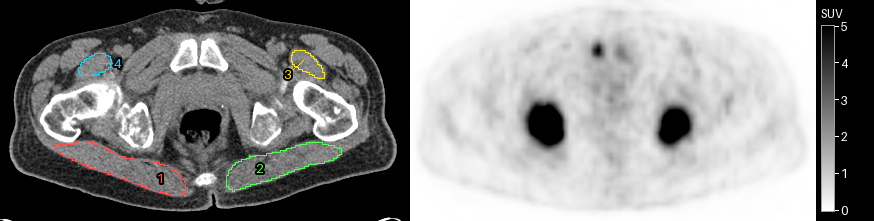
18F-FDG PET/CT, axial view; left: CT; right: PET, darker meaning more uptake.
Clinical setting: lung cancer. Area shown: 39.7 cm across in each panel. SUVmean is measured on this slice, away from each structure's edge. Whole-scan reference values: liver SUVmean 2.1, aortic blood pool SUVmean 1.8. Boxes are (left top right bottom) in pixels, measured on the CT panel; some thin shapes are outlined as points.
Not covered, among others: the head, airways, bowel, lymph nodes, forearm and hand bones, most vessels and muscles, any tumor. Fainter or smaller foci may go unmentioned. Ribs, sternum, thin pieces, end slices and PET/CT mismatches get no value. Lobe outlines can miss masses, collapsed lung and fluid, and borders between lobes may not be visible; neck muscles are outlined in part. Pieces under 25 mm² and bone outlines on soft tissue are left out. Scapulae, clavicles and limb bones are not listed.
Pelvis.
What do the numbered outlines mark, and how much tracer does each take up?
1: right gluteus maximus, SUVmean about 0.7
2: left gluteus maximus, SUVmean about 0.8
3: left iliopsoas, SUVmean about 0.8
4: right iliopsoas, SUVmean about 0.7
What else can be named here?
Left iliac or femoral artery: (278 44 285 51)
Right iliac or femoral artery: (114 45 120 52)
Right iliac or femoral vein: (121 47 130 54)
Left hip bone: (251 102 281 144) and (200 38 227 71); SUVmean about 2.0 outside the focus
Right hip bone: (118 102 153 147) and (171 39 196 72); overlapped by the focus
Coccyx or lowest sacrum: (197 173 214 184)
A focus of increased uptake lies in the right hip bone, at (117 104 153 146); peak over SUV 5, where the scale ends. Focal uptake in the left hip bone, at (249 108 279 144): peak over SUV 5, where the scale ends. Focal uptake in the right hip bone, at (184 46 190 54): peak over SUV 5, where the scale ends.